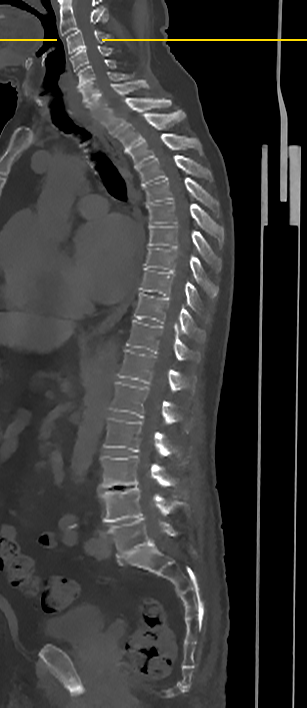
Sagittal CT along the spine; the yellow line, broken over the vertebra, marks the level of the next picture.
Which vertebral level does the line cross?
The slice is at C3.
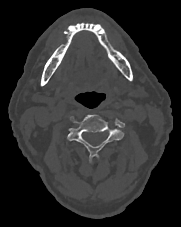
Axial CT, bone window.
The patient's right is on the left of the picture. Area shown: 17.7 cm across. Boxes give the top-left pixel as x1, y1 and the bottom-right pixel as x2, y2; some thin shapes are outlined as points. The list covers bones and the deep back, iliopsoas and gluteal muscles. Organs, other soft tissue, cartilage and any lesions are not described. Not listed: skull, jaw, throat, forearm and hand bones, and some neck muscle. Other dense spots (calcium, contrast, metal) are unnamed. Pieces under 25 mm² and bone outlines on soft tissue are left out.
Anatomy:
C3 vertebra: outline 89,114 97,114 106,122 103,132 84,130 80,134 92,147 100,145 110,131 117,129 115,120 125,123 119,128 122,138 107,142 97,151 97,156 91,157 91,162 89,151 82,142 67,139 69,128 80,126 70,121 70,117 82,122